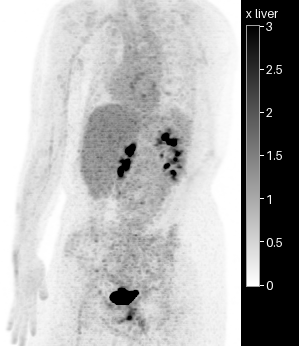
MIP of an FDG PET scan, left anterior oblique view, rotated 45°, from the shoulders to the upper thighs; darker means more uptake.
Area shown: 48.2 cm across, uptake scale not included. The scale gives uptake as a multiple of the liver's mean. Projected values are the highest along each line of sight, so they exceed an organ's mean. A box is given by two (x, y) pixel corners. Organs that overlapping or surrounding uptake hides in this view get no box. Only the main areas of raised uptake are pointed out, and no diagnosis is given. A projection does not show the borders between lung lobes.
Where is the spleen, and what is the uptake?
At (155, 104)-(193, 152); around 0.9 on the scale as projected.
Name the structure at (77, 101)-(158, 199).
Liver, around 1.2 on the scale as projected.
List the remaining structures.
Bladder: (103, 286)-(140, 309); peak above the display maximum of 3 x liver
Heart: (104, 59)-(162, 115); up to 1.8 x liver
Left kidney: (150, 121)-(188, 184); peak above the display maximum of 3 x liver
Right kidney: (113, 133)-(139, 184); peak above the display maximum of 3 x liver
Further increased uptake at (125, 308)-(135, 320) (peak above the display maximum of 3 x liver) lies outside the named organs, though on this projection it may overlap them.